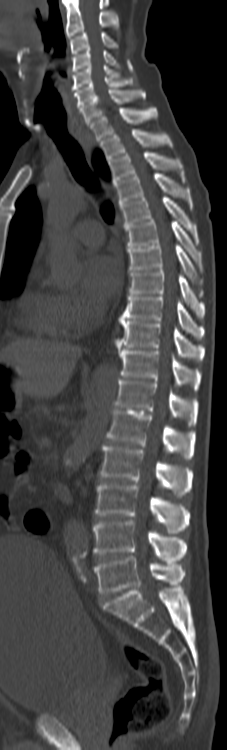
Sagittal CT following the curve of the spine, bone window.
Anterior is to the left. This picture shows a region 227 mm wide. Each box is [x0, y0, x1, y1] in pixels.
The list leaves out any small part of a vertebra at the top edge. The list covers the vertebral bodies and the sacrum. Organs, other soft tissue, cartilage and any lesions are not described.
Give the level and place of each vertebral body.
[{"structure": "C2", "location": "[67, 0, 83, 35] (only partly shown)"}, {"structure": "C3", "location": "[70, 36, 88, 50]"}, {"structure": "C4", "location": "[73, 54, 89, 68]"}, {"structure": "C5", "location": "[73, 70, 91, 86]"}, {"structure": "C6", "location": "[75, 87, 94, 101]"}, {"structure": "C7", "location": "[81, 102, 100, 118]"}, {"structure": "T1", "location": "[92, 119, 112, 137]"}, {"structure": "T2", "location": "[103, 138, 122, 155]"}, {"structure": "T3", "location": "[110, 158, 131, 177]"}, {"structure": "T4", "location": "[117, 179, 142, 200]"}, {"structure": "T5", "location": "[122, 201, 150, 222]"}, {"structure": "T6", "location": "[129, 223, 158, 245]"}, {"structure": "T7", "location": "[129, 246, 161, 269]"}, {"structure": "T8", "location": "[131, 273, 163, 293]"}, {"structure": "T9", "location": "[127, 297, 161, 320]"}, {"structure": "T10", "location": "[126, 321, 159, 344]"}, {"structure": "T11", "location": "[122, 351, 158, 377]"}, {"structure": "T12", "location": "[117, 381, 154, 407]"}, {"structure": "L1", "location": "[110, 411, 150, 443]"}, {"structure": "L2", "location": "[103, 447, 142, 478]"}, {"structure": "L3", "location": "[97, 486, 136, 515]"}, {"structure": "L4", "location": "[95, 522, 134, 551]"}, {"structure": "L5", "location": "[96, 557, 137, 591]"}, {"structure": "sacrum and coccyx", "location": "[103, 588, 198, 731]"}]